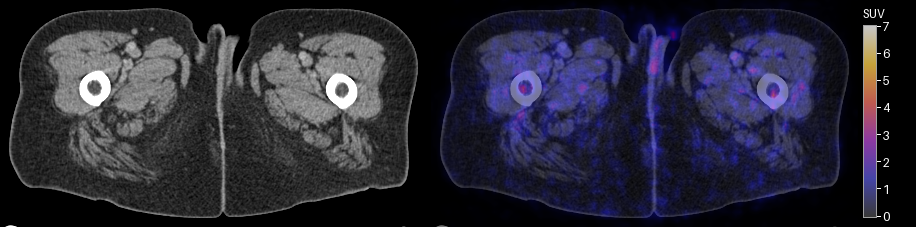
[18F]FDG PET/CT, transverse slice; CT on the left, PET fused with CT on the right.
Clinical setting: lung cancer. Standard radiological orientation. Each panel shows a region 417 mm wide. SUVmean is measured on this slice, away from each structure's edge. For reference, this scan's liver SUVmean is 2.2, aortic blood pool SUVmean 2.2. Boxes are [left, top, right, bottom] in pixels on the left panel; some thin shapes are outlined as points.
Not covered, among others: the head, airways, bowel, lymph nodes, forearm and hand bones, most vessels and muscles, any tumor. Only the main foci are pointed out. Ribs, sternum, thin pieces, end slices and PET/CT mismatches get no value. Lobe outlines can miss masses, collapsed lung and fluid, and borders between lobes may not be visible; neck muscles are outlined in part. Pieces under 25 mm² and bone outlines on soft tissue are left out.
Level of the upper thighs, below the pelvic bones.
Left gluteus maximus at [344, 143, 355, 162]. The right gluteus maximus is at [76, 129, 140, 176], SUVmean about 0.6. Left femur, [326, 73, 357, 108], SUVmean about 1.4. Right femur, [79, 71, 110, 105], SUVmean about 1.4.